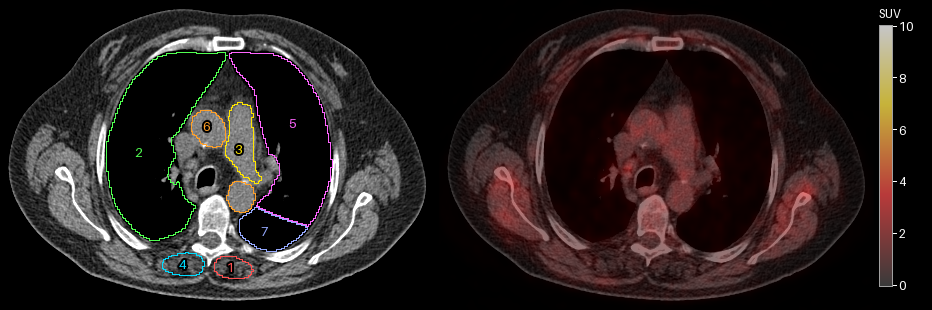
18F-FDG PET/CT, transverse slice; CT on the left, PET fused with CT on the right.
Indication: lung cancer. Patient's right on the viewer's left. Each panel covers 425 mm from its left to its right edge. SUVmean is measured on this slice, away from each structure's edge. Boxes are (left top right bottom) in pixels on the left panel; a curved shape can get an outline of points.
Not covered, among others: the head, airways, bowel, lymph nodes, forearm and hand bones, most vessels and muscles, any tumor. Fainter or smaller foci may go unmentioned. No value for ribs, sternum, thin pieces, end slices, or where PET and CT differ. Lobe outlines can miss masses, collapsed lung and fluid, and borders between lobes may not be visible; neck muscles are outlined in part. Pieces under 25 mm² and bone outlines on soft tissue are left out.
The slice passes through the chest.
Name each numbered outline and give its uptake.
1: left deep back muscles, SUVmean 0.6
2: right upper lobe, SUVmean 0.4
3: pulmonary artery, SUVmean 1.6
4: right deep back muscles, SUVmean 0.7
5: left upper lobe, SUVmean 0.4
6: aorta, SUVmean 1.6
7: left lower lobe, SUVmean 0.5
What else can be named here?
Left scapula: outline 363,192 369,194 371,198 355,210 353,223 349,230 334,245 323,252 314,263 311,263 310,260 313,256 327,249 347,229 357,198
Right scapula: outline 60,167 66,168 71,175 74,186 73,196 81,211 93,224 107,234 108,239 79,212 73,203 71,185 56,174 56,170
Sternum: (212 37 244 50)
Vertebrae (parts of two levels): (205 196 227 209) and (192 202 233 264); SUVmean 1.6
Right ribs: (145 52 159 63) and (97 127 105 184) and outline 111,218 118,222 126,232 147,245 148,248 139,249 129,244 114,228
Left ribs: (329 153 338 206) and (229 226 235 235) and (263 242 307 261) and (244 245 252 251)